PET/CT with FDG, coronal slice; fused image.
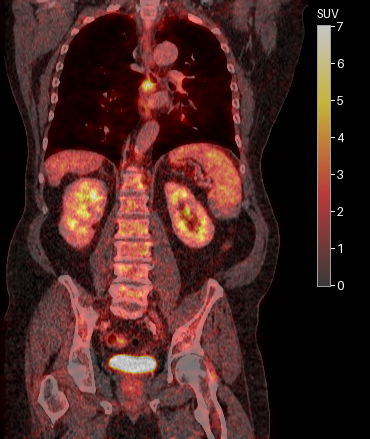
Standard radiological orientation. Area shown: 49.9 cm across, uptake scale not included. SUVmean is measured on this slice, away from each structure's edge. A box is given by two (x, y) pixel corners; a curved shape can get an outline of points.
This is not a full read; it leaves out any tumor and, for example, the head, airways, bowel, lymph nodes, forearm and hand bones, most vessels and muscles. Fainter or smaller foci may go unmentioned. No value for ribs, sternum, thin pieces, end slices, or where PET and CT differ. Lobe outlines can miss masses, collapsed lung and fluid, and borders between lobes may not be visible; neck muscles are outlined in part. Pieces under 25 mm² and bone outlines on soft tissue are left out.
The plane lies in the middle of the trunk.
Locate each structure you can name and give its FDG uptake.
On this slice:
- Right adrenal gland: (100, 167)-(106, 175)
- Urinary bladder: (111, 356)-(153, 369); peak over SUV 7, where the scale ends
- Left kidney: (164, 182)-(213, 247); SUVmean about 3.1
- Right kidney: (58, 178)-(106, 249); SUVmean about 3.2
- Liver: (45, 150)-(102, 187); SUVmean about 2.4
- Left lower lobe: (152, 92)-(238, 162); SUVmean about 0.7
- Right lower lobe: (45, 73)-(142, 166); SUVmean about 0.6
- Left upper lobe: (157, 19)-(231, 106); SUVmean about 0.5
- Right upper lobe: (58, 13)-(133, 93); SUVmean about 0.4
- Spleen: (169, 143)-(241, 218); SUVmean about 2.7
- Aorta: (134, 122)-(158, 160) and (154, 41)-(177, 65); SUVmean about 1.7
- Left iliac vein: (150, 308)-(160, 329)
- Portal and splenic vein: (197, 180)-(211, 187)
- Pulmonary artery: (169, 69)-(182, 82); SUVmean about 2.4
- Left gluteus medius: (214, 298)-(237, 365); SUVmean about 0.8
- Right gluteus medius: (30, 281)-(67, 380); SUVmean about 0.8
- Left gluteus minimus: (202, 315)-(219, 369); SUVmean about 1.0
- Right gluteus minimus: outline (68, 328) (71, 330) (72, 337) (67, 359) (61, 369) (49, 374) (63, 346); SUVmean about 1.0
- Left iliopsoas: outline (153, 216) (156, 216) (163, 229) (168, 249) (176, 268) (177, 294) (174, 300) (175, 307) (178, 308) (186, 296) (194, 293) (200, 287) (203, 287) (205, 291) (203, 305) (187, 322) (175, 329) (172, 329) (169, 325) (155, 294) (153, 277) (155, 264) (153, 242) (155, 236) (150, 228); SUVmean about 1.0
- Right psoas: (91, 206)-(115, 286); SUVmean about 1.0
- Right iliacus: (77, 285)-(86, 299)
- Left ilium and acetabulum: outline (209, 280) (217, 281) (222, 290) (220, 297) (213, 302) (201, 326) (199, 346) (203, 349) (203, 354) (201, 357) (185, 357) (176, 367) (174, 365) (171, 370) (171, 380) (168, 382) (168, 355) (172, 336) (179, 326) (187, 323) (204, 305); SUVmean about 1.7
- Left inferior pubic (ischiopubic) ramus: (149, 398)-(157, 412)
- Right ilium and acetabulum: (58, 276)-(95, 393); SUVmean about 1.4
- Right inferior pubic (ischiopubic) ramus and ischium: (101, 401)-(111, 414)
- Sacrum: (110, 306)-(140, 318) and (91, 310)-(95, 320); SUVmean about 2.5
- Left femur: (175, 355)-(226, 438); SUVmean about 0.9
- Right femur: (38, 375)-(67, 421); SUVmean about 0.8
- Right humerus: (37, 0)-(48, 3)
- Right scapula: (46, 0)-(54, 7)
- Vertebrae (parts of 10 levels): (140, 0)-(158, 5) and (141, 6)-(156, 18) and (145, 21)-(149, 25) and (129, 167)-(134, 170) and (121, 173)-(142, 190) and (118, 195)-(147, 213) and (115, 219)-(149, 237) and (115, 242)-(152, 260) and (113, 263)-(152, 282) and (110, 283)-(151, 305); SUVmean about 2.9
- Right ribs: (107, 4)-(118, 10) and (83, 17)-(93, 23) and (71, 30)-(78, 35) and (61, 45)-(67, 53) and (56, 62)-(62, 70) and (52, 79)-(58, 87) and (51, 94)-(56, 102) and (49, 113)-(52, 119) and (43, 137)-(46, 149) and (38, 173)-(42, 181) and (42, 204)-(46, 213)
- Left ribs: (188, 15)-(201, 23) and (211, 28)-(219, 35) and (221, 45)-(228, 52) and (227, 64)-(234, 72) and (230, 83)-(236, 91) and (232, 99)-(238, 108) and (233, 114)-(239, 123) and (235, 135)-(240, 145) and (241, 165)-(243, 172)
On PET there is increased uptake at (171, 191)-(177, 203), (177, 219)-(185, 230) and (197, 218)-(205, 239), in or next to the left kidney (highest among them: peak SUV 5.3 in this picture). On PET there is increased uptake at (67, 218)-(76, 228), (75, 184)-(101, 217) and (79, 227)-(84, 232), in or next to the right kidney (highest among them: peak SUV 6.5 in this picture).
A focus of increased uptake lies in the chest, left of the midline, next to the right lower lobe, at (142, 79)-(153, 91); peak SUV 6.2 in this picture.